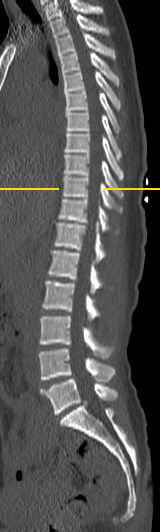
Sagittal CT along the spine; the yellow line, broken over the vertebra, marks the level of the next picture.
The line runs through the body of T10.
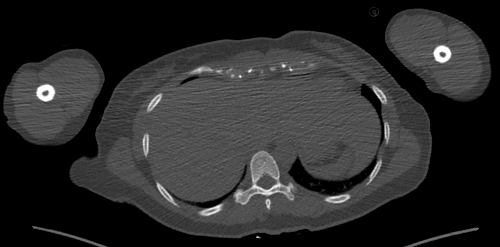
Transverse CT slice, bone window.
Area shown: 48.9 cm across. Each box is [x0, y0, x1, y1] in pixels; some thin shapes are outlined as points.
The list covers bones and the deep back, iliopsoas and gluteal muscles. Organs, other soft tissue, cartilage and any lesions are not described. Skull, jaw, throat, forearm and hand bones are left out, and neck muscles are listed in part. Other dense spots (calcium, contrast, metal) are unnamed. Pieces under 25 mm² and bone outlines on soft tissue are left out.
Labeled structures:
Part of T9: [266, 198, 270, 208]
T10 vertebra: outline 260,150 273,158 279,170 279,182 290,186 293,199 277,191 255,193 247,202 238,202 241,192 252,186 251,160
Left 7th rib: [372, 86, 387, 103]
Left 8th rib: [385, 123, 388, 143]
Left 9th rib: [365, 160, 380, 186]
Left 10th rib: [324, 195, 350, 202]
Right 6th rib: [189, 66, 211, 74]
Right 7th rib: [147, 94, 160, 111]
Right 8th rib: [143, 134, 148, 157]
Right 9th rib: [157, 183, 179, 206]
Right 10th rib: [198, 203, 223, 214] and [234, 190, 243, 201]
Left humerus: [432, 44, 451, 63]
Right humerus: [35, 84, 55, 101]
Left deep back muscles: [272, 195, 320, 214]
Right deep back muscles: [223, 197, 263, 220]